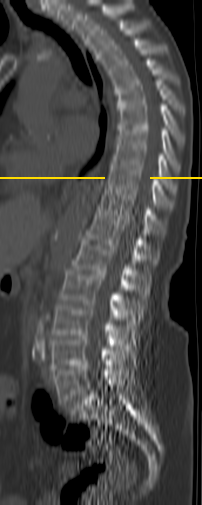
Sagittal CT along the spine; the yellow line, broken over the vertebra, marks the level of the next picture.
The slice is at T10.
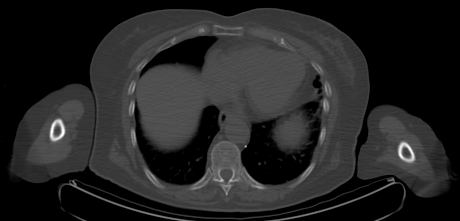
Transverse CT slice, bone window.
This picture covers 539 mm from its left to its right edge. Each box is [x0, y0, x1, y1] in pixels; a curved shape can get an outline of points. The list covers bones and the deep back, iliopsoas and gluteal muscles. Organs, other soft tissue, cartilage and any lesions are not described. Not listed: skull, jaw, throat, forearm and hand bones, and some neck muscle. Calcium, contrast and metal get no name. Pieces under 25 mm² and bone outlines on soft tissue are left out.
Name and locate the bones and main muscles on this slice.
Structures:
- Part of T9: [221, 184, 231, 194]
- T10 vertebra: [211, 142, 247, 187]
- Left 4th rib: [281, 41, 294, 50]
- Left 5th rib: [312, 63, 322, 74]
- Left 6th rib: [325, 83, 330, 96]
- Left 7th rib: [323, 100, 328, 113]
- Left 8th rib: [319, 128, 325, 144]
- Left 9th rib: [289, 163, 314, 187]
- Left 10th rib: [241, 168, 266, 188]
- Right 4th rib: [157, 38, 175, 51]
- Right 5th rib: [136, 57, 149, 71]
- Right 6th rib: [128, 80, 135, 95]
- Right 7th rib: [129, 102, 133, 116]
- Right 8th rib: [131, 129, 135, 148]
- Right 9th rib: [144, 169, 163, 188]
- Right 10th rib: [188, 169, 211, 189]
- Sternum: [213, 25, 241, 35]
- Left humerus: [398, 140, 414, 163]
- Right humerus: [49, 118, 65, 141]
- Left deep back muscles: [230, 186, 273, 201]
- Right deep back muscles: [187, 186, 222, 200]